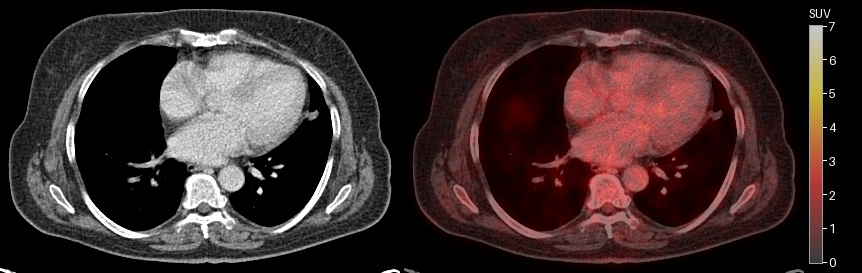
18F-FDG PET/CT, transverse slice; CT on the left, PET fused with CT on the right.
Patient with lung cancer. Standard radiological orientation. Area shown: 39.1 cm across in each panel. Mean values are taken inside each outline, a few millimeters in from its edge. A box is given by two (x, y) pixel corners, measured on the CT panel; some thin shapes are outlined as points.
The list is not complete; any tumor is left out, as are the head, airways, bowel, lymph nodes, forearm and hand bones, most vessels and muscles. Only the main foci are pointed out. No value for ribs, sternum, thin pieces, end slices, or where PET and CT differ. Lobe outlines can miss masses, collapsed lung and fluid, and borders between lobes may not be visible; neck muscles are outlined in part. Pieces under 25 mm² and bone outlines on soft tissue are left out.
Chest.
On this slice:
Left lower lobe: (231, 122)-(331, 226); SUVmean 0.6
Right lower lobe: (75, 101)-(186, 229); SUVmean 0.7
Right middle lobe: (84, 47)-(176, 131); SUVmean 0.4
Left upper lobe: outline (311, 79) (322, 93) (330, 121) (312, 124) (294, 134) (304, 121) (312, 118)
Myocardium: outline (277, 64) (296, 68) (305, 81) (307, 97) (302, 114) (287, 137) (273, 146) (254, 149) (247, 144) (247, 139) (271, 135) (291, 115) (298, 97) (294, 76) (290, 72) (269, 75) (242, 100) (218, 96) (252, 73); SUVmean 1.3
Left atrium: (172, 115)-(245, 163); SUVmean 1.9
Right atrium: (158, 68)-(203, 120); SUVmean 1.8
Left ventricle: (215, 73)-(297, 140); SUVmean 1.8
Right ventricle: (184, 52)-(276, 95); SUVmean 1.6
Aorta: (218, 165)-(245, 192); SUVmean 1.9
Left deep back muscles: (211, 224)-(243, 243); SUVmean 1.1
Right deep back muscles: (164, 224)-(200, 244); SUVmean 0.7
Left scapula: (326, 185)-(350, 212)
Right scapula: (50, 185)-(73, 212)
Sternum: (191, 33)-(218, 45)
Vertebrae (parts of two levels): (187, 175)-(221, 208) and outline (215, 213) (220, 213) (224, 218) (230, 218) (234, 223) (232, 228) (227, 228) (220, 220) (213, 220) (207, 223) (187, 222) (176, 231) (176, 223) (184, 220) (188, 215) (211, 217) and (201, 226)-(206, 237); SUVmean 2.1
Right ribs: (78, 70)-(97, 100) and (66, 124)-(74, 161) and outline (86, 196) (107, 219) (123, 229) (141, 235) (150, 235) (126, 237) (118, 234) (92, 212)
Left ribs: (303, 64)-(325, 89) and (331, 108)-(339, 137) and outline (329, 161) (331, 166) (327, 181) (313, 206) (290, 228) (274, 232) (293, 221) (306, 208)